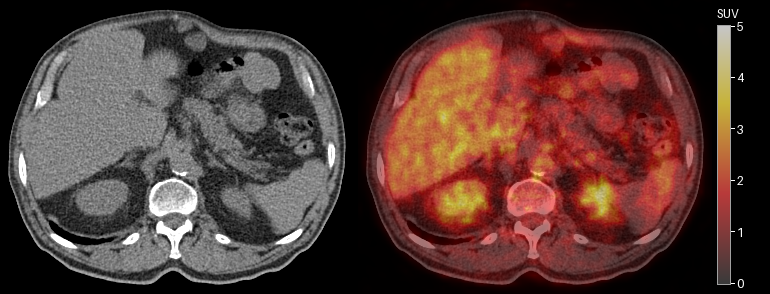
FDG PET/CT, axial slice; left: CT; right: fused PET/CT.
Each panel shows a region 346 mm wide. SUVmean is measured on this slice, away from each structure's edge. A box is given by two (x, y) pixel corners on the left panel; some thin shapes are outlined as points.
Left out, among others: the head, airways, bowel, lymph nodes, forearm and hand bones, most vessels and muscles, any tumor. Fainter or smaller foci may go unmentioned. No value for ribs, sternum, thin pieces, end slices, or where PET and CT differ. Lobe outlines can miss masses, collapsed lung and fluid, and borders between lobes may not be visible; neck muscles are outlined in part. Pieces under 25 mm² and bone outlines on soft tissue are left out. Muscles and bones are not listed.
Abdomen.
Anatomy and uptake:
- Left adrenal gland: (205, 151)-(224, 168)
- Right adrenal gland: (117, 151)-(136, 167)
- Left kidney: (220, 186)-(252, 218); SUVmean 3.1, above the liver
- Right kidney: (76, 180)-(127, 215); SUVmean 3.1, above the liver
- Liver: (26, 29)-(178, 198); SUVmean 2.5
- Right lower lobe: (51, 225)-(88, 242)
- Pancreas: outline (186, 97) (204, 100) (212, 106) (213, 113) (224, 119) (228, 133) (241, 143) (246, 160) (267, 163) (256, 169) (259, 174) (264, 174) (262, 178) (237, 167) (228, 151) (211, 139) (196, 117) (188, 115) (182, 107); SUVmean 1.4, below the liver
- Spleen: (246, 160)-(324, 233); SUVmean 1.6, below the liver
- Stomach: (226, 97)-(261, 124) and (203, 85)-(215, 93) and (222, 80)-(227, 85); SUVmean 1.5, below the liver
- Aorta: (169, 151)-(193, 173); SUVmean 2.3, similar to the liver
- Inferior vena cava: (131, 132)-(158, 147); SUVmean 2.4, similar to the liver
- Portal and splenic vein: (222, 152)-(236, 167)
Increased uptake in or close to the left kidney lies at (238, 187)-(246, 202); peak SUV 4.3 in this picture.